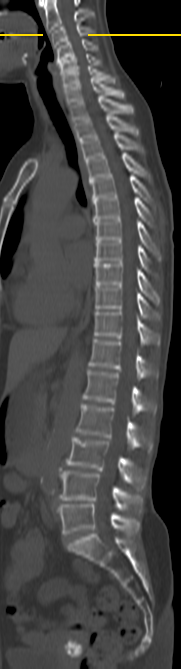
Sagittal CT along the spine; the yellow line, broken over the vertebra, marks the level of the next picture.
Level: C3.
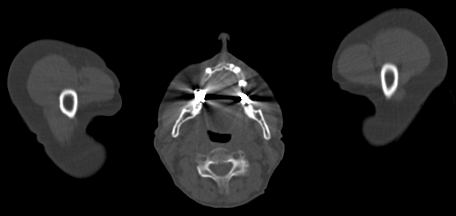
Transverse CT slice, bone window.
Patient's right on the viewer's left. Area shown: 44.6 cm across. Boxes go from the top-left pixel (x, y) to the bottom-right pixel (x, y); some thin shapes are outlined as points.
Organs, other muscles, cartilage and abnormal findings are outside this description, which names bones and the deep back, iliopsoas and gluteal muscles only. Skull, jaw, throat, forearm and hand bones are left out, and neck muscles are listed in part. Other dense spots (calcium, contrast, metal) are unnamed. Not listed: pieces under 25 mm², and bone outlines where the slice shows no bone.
| Structure | Location |
|---|---|
| C3 vertebra | (195, 147) to (248, 192) |
| left humerus | (380, 61) to (398, 98) |
| right humerus | (59, 87) to (77, 118) |